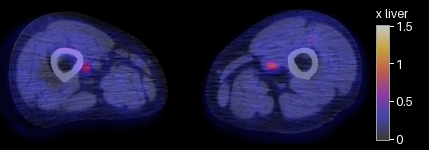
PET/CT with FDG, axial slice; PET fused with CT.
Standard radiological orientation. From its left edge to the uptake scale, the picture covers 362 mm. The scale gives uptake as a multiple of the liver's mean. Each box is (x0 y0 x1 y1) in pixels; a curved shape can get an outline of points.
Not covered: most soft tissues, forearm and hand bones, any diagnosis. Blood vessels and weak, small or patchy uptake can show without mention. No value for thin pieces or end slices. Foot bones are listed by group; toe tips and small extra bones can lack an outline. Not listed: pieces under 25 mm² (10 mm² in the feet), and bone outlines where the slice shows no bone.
The slice passes through the thighs.
Left femur, (288 47 317 79), mean uptake 0.1 times the liver's. Right femur (51 48 82 81): mean uptake 0.2 times the liver's.